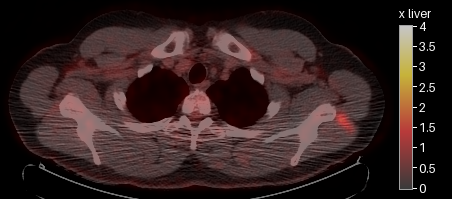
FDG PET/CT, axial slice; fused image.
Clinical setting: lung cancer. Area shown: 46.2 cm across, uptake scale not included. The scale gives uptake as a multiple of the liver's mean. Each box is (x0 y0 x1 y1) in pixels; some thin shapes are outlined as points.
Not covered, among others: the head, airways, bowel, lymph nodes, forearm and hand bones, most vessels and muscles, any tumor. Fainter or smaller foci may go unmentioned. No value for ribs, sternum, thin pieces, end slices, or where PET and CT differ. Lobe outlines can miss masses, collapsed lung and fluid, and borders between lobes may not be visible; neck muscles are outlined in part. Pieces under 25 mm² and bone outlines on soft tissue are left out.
Level of the thoracic inlet.
Anatomy and uptake:
Left upper lobe: (207 69 267 127); mean uptake 0.2 times the liver's
Right upper lobe: (126 67 188 122); mean uptake 0.2 times the liver's
Left deep back muscles: (199 131 225 155); mean uptake 0.3 times the liver's
Right deep back muscles: (161 129 188 153); mean uptake 0.4 times the liver's
Left clavicle: (216 34 251 61); mean uptake 0.4 times the liver's
Right clavicle: (151 33 185 58); mean uptake 0.4 times the liver's
Left scapula: outline 323,102 333,106 335,115 331,120 317,126 316,138 304,149 297,162 292,164 291,159 299,146 297,136 288,134 270,140 269,138 294,127; mean uptake 0.4 times the liver's
Right scapula: outline 69,94 77,95 115,131 98,129 93,133 92,144 98,163 78,135 77,122 61,113 60,104; mean uptake 0.5 times the liver's
Vertebrae (parts of two levels): (183 91 209 113) and (164 116 188 131) and (200 118 210 124) and (184 124 208 148) and (211 127 223 136); mean uptake 0.7 times the liver's
Right ribs: (138 65 151 76) and (114 92 125 109) and (127 119 169 132)
Left ribs: (250 62 263 84) and (266 102 279 118) and (224 126 258 137)
There is a focus of increased uptake at the level of the lower neck or upper chest, 17 cm left of the midline (peak uptake 1.6 times the liver's mean), at (339 116 344 123).